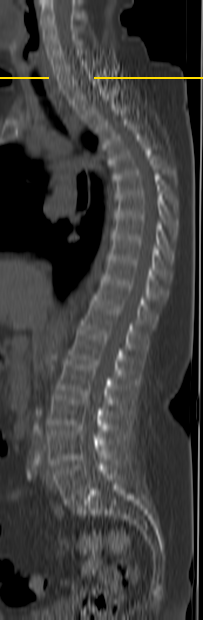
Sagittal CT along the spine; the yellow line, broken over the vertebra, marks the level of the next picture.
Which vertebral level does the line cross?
The line crosses the C6 vertebral body.
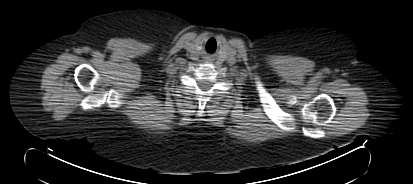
CT, axial slice, soft-tissue window.
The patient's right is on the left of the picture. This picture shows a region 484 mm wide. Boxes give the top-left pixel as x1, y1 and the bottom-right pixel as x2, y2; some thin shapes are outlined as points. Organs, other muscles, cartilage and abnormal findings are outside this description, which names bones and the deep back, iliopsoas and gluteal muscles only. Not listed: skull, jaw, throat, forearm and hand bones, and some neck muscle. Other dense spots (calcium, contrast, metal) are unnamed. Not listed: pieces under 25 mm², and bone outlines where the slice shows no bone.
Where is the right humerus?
At x1=74 y1=64 x2=97 y2=93.
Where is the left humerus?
At x1=303 y1=94 x2=334 y2=126.
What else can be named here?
Left deep back muscles (part): x1=207 y1=98 x2=226 y2=121
Right scapula: x1=82 y1=89 x2=107 y2=107
Right deep back muscles (part): x1=176 y1=94 x2=193 y2=116
Right clavicle: x1=107 y1=91 x2=118 y2=104
Left scapula: x1=304 y1=126 x2=323 y2=136
Part of C7: outline 182,76 191,78 203,92 209,91 217,83 230,85 227,89 216,89 201,108 198,94 182,82
Left clavicle: x1=263 y1=93 x2=293 y2=128
C6 vertebra: x1=187 y1=63 x2=222 y2=79